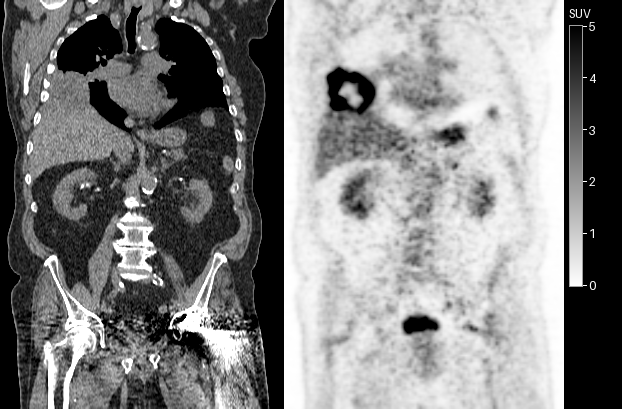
PET/CT with FDG, coronal reformat; CT on the left, PET in inverted gray scale on the right.
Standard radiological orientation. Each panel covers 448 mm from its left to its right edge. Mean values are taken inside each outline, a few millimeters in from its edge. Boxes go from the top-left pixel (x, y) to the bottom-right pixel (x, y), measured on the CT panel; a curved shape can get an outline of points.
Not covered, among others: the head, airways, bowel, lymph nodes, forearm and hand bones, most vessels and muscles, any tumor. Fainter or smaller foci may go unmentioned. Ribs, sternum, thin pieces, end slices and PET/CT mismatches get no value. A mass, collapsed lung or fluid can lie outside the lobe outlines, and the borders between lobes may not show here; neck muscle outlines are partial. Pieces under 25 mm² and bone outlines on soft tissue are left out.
The plane lies in the middle of the trunk.
[{"structure": "left adrenal", "location": "(160, 158) to (170, 172)"}, {"structure": "right adrenal", "location": "(111, 159) to (119, 172)"}, {"structure": "bladder", "location": "(117, 323) to (148, 340)", "uptake": "peak above the display maximum of SUV 5"}, {"structure": "left kidney", "location": "(180, 178) to (212, 222)", "uptake": "mean SUV 2.5"}, {"structure": "right kidney", "location": "(53, 167) to (95, 220)", "uptake": "mean SUV 2.9"}, {"structure": "liver", "location": "(29, 103) to (119, 177) and (127, 139) to (133, 153)", "uptake": "mean SUV 2.7"}, {"structure": "lower lobe of the left lung", "location": "outline (218, 77) (221, 81) (226, 108) (222, 102) (217, 104) (215, 102) (214, 104) (205, 102) (197, 106) (190, 104) (189, 108) (178, 114) (178, 117) (174, 117) (160, 127) (154, 127) (157, 122) (162, 122) (164, 116) (172, 111) (179, 102) (179, 98) (176, 95) (168, 95) (169, 88) (174, 90) (194, 79) (217, 79)", "uptake": "mean SUV 0.5"}, {"structure": "lower lobe of the right lung", "location": "(90, 83) to (123, 127)", "uptake": "mean SUV 0.8"}, {"structure": "middle lobe of the right lung", "location": "(75, 69) to (85, 74) and (89, 81) to (97, 87)"}, {"structure": "upper lobe of the left lung", "location": "(157, 19) to (217, 89)", "uptake": "mean SUV 0.5"}, {"structure": "upper lobe of the right lung", "location": "(57, 15) to (120, 70)", "uptake": "mean SUV 0.5"}, {"structure": "pancreas", "location": "(171, 150) to (184, 158)"}, {"structure": "stomach with its contents", "location": "(147, 128) to (186, 147)", "uptake": "mean SUV 3.6"}, {"structure": "left lobe of the thyroid", "location": "(139, 0) to (152, 18)", "uptake": "mean SUV 1.5"}, {"structure": "right lobe of the thyroid", "location": "(124, 0) to (129, 12)"}, {"structure": "heart muscle", "location": "(157, 94) to (173, 112)"}, {"structure": "left atrium", "location": "(112, 75) to (157, 113)", "uptake": "mean SUV 2.4"}, {"structure": "aorta", "location": "(140, 171) to (156, 192) and (137, 32) to (155, 48)", "uptake": "mean SUV 2.3"}, {"structure": "left iliac artery", "location": "(152, 274) to (162, 284) and (173, 300) to (178, 303)"}, {"structure": "right iliac artery", "location": "(109, 283) to (120, 295)"}, {"structure": "right external iliac artery", "location": "(100, 302) to (105, 310)"}, {"structure": "left external iliac or femoral vein", "location": "(169, 304) to (176, 312)"}, {"structure": "left iliac vein", "location": "(141, 276) to (151, 282)"}, {"structure": "right iliac vein", "location": "(111, 266) to (118, 286)", "uptake": "mean SUV 1.8"}, {"structure": "right external iliac vein", "location": "(105, 306) to (111, 312)"}, {"structure": "IVC", "location": "(112, 131) to (130, 164) and (123, 116) to (133, 128)", "uptake": "mean SUV 2.5"}, {"structure": "pulmonary artery", "location": "(98, 64) to (130, 78) and (143, 54) to (160, 67)", "uptake": "mean SUV 2.1"}, {"structure": "left gluteus medius", "location": "(226, 293) to (236, 310) and (222, 270) to (229, 284)", "uptake": "mean SUV 0.8"}, {"structure": "right gluteus medius", "location": "(32, 268) to (55, 344)", "uptake": "mean SUV 1.0"}, {"structure": "left gluteus minimus", "location": "(211, 276) to (224, 312)", "uptake": "mean SUV 0.8"}, {"structure": "right gluteus minimus", "location": "(50, 289) to (66, 339)", "uptake": "mean SUV 0.8"}, {"structure": "left iliopsoas muscle", "location": "outline (166, 257) (171, 259) (181, 270) (186, 287) (196, 279) (196, 276) (211, 257) (209, 273) (189, 307) (182, 309) (179, 305) (176, 289) (168, 273)", "uptake": "mean SUV 0.8"}, {"structure": "right iliopsoas muscle", "location": "outline (109, 221) (114, 221) (115, 225) (115, 232) (111, 236) (111, 258) (104, 286) (97, 298) (97, 309) (92, 312) (86, 309) (64, 288) (60, 268) (64, 282) (68, 287) (72, 287) (77, 283) (87, 287) (89, 284) (89, 265) (95, 251) (98, 249) (102, 236) (105, 234)", "uptake": "mean SUV 0.9"}, {"structure": "left pelvic bone", "location": "outline (215, 251) (224, 255) (226, 260) (214, 272) (210, 292) (207, 296) (207, 316) (198, 323) (196, 329) (182, 329) (174, 337) (169, 329) (170, 321) (177, 311) (186, 310) (193, 305) (196, 296) (210, 273)", "uptake": "mean SUV 1.1"}, {"structure": "left pubis", "location": "(149, 353) to (159, 367)"}, {"structure": "right iliac bone and acetabulum", "location": "outline (50, 255) (55, 255) (57, 271) (63, 288) (86, 310) (94, 313) (99, 319) (104, 328) (104, 346) (100, 346) (100, 338) (97, 335) (95, 339) (83, 329) (68, 331) (65, 327) (68, 310) (64, 296) (53, 279) (49, 266) (44, 265) (44, 261)", "uptake": "mean SUV 1.1"}, {"structure": "right pubis", "location": "(121, 356) to (132, 372)"}, {"structure": "left clavicle", "location": "(170, 0) to (180, 7)"}, {"structure": "right clavicle", "location": "(89, 0) to (96, 3)"}, {"structure": "right femur", "location": "(44, 326) to (95, 408)", "uptake": "mean SUV 0.6"}, {"structure": "right humerus", "location": "(40, 0) to (65, 8)", "uptake": "mean SUV 1.1"}, {"structure": "right scapula", "location": "(24, 64) to (28, 93)"}, {"structure": "vertebrae (parts of four levels)", "location": "(125, 199) to (136, 207) and (122, 212) to (141, 220) and (117, 223) to (152, 245) and (114, 244) to (155, 269) and (122, 274) to (142, 279)", "uptake": "mean SUV 2.2"}, {"structure": "right ribs", "location": "(86, 15) to (96, 20) and (68, 28) to (76, 33) and (57, 38) to (63, 44) and (50, 51) to (55, 59) and (48, 66) to (52, 72) and (44, 81) to (48, 87) and (40, 92) to (47, 100) and (34, 113) to (39, 125) and (27, 143) to (31, 153) and (25, 173) to (30, 183) and (31, 203) to (36, 211)"}, {"structure": "left ribs", "location": "(171, 17) to (183, 22) and (194, 26) to (200, 31) and (205, 39) to (212, 44) and (213, 51) to (219, 59) and (216, 68) to (222, 76) and (223, 86) to (228, 95) and (229, 105) to (235, 115) and (235, 129) to (240, 142) and (236, 158) to (240, 168) and (230, 184) to (237, 192)"}]
Increased uptake in or close to the right kidney lies at (62, 197) to (65, 198) and (69, 203) to (80, 211); highest among them: peak above the display maximum of SUV 5.
There is increased uptake at (42, 68) to (90, 113) (peak above the display maximum of SUV 5).